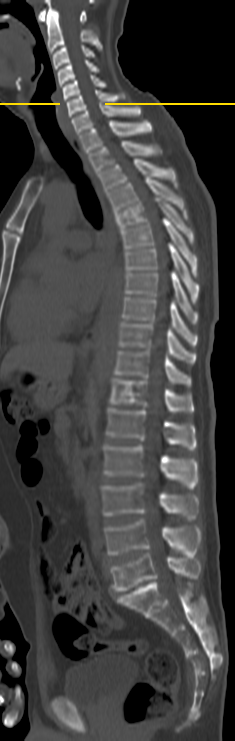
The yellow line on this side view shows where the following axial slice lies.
The line runs through the body of C6.
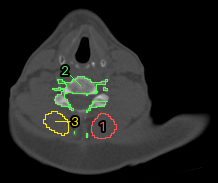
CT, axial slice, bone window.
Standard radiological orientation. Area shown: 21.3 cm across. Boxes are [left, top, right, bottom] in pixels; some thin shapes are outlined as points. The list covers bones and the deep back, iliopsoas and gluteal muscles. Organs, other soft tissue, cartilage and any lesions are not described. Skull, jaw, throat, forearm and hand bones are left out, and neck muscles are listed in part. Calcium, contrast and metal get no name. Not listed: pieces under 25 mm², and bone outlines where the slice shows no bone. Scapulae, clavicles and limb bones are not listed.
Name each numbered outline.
1: left deep back muscles (part)
2: C6 vertebra
3: right deep back muscles (part)
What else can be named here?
Part of C7: [94, 93, 108, 100]